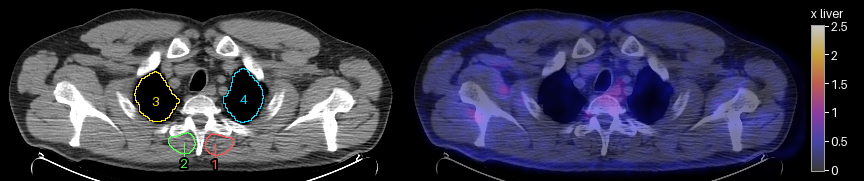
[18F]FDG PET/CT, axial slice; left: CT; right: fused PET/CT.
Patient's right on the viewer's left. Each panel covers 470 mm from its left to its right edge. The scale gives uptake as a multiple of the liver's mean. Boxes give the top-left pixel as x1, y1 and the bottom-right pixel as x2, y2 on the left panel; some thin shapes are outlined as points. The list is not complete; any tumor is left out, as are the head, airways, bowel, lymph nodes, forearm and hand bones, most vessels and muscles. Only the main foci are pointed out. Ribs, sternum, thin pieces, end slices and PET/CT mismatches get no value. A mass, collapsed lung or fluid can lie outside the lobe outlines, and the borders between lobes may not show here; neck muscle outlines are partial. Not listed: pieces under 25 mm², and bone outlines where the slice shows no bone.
Lower neck and top of the chest.
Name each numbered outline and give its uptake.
1: left paraspinal muscles, about 0.3 x liver
2: right paraspinal muscles, about 0.2 x liver
3: upper lobe of the right lung, about 0.2 x liver
4: upper lobe of the left lung, about 0.2 x liver
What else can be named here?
Left clavicle: x1=217 y1=36 x2=242 y2=55; about 0.2 x liver
Right clavicle: x1=165 y1=39 x2=188 y2=57; about 0.2 x liver
Left scapula: outline 334,89 348,92 354,103 347,111 334,115 337,146 331,150 319,119 306,119 293,124 305,116 314,104 327,98; about 0.3 x liver
Right scapula: outline 65,81 71,82 110,121 105,123 101,118 86,117 81,125 77,145 70,143 74,132 70,120 71,108 57,101 54,94 58,84; about 0.3 x liver
Vertebrae (parts of two levels): x1=183 y1=95 x2=215 y2=115 and x1=205 y1=115 x2=230 y2=135 and x1=170 y1=118 x2=194 y2=135 and x1=192 y1=129 x2=207 y2=154; about 0.7 x liver
Right ribs: x1=138 y1=52 x2=158 y2=76 and x1=118 y1=94 x2=135 y2=117 and x1=161 y1=128 x2=166 y2=132
Left ribs: x1=245 y1=60 x2=262 y2=79 and x1=267 y1=94 x2=282 y2=117 and x1=224 y1=120 x2=246 y2=134